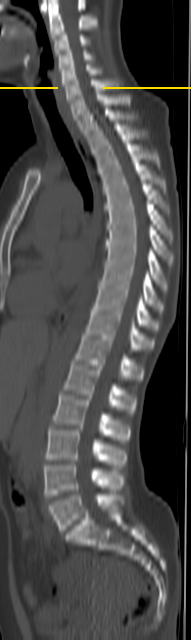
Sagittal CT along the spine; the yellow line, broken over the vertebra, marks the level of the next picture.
The line crosses the C6 vertebral body.
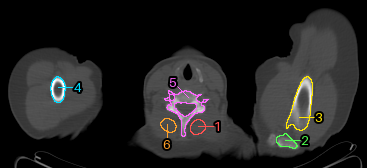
Transverse CT slice, bone window.
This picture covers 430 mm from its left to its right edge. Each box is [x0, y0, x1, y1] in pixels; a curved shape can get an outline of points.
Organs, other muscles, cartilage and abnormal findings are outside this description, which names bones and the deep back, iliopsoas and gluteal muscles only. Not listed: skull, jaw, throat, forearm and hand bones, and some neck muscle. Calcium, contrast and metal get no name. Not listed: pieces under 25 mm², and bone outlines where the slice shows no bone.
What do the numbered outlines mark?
1: left deep back muscles (part)
2: left scapula
3: left humerus
4: right humerus
5: C6 vertebra
6: right deep back muscles (part)
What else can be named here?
Left clavicle: [269, 135, 275, 143]